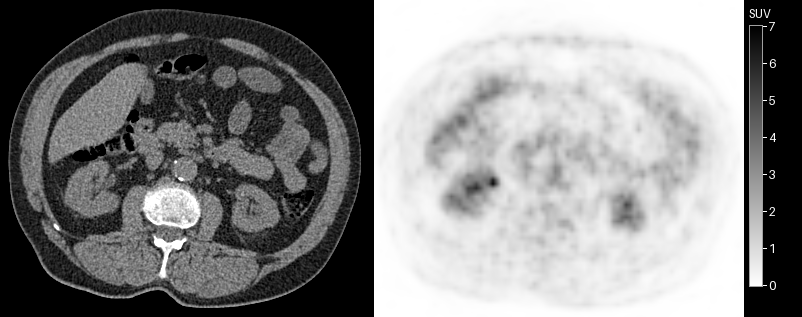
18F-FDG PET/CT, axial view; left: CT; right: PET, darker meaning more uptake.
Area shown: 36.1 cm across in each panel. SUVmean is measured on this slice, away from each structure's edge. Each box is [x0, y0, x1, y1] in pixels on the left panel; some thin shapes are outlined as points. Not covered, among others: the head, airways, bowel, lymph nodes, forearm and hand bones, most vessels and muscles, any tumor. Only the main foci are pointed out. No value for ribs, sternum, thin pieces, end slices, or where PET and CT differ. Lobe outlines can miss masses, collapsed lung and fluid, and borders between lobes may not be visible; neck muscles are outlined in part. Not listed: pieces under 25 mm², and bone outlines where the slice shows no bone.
Abdominal level.
On this slice:
- Gallbladder: [141, 86, 152, 102]
- Left kidney: [232, 183, 278, 231]; mean SUV 2.4
- Right kidney: [65, 160, 118, 216]; mean SUV 2.5
- Liver: [49, 63, 146, 162]; mean SUV 2.2
- Pancreas: [156, 120, 195, 147]; mean SUV 1.8
- Aorta: [172, 157, 197, 179]; mean SUV 2.4
- IVC: [146, 149, 163, 170]; mean SUV 2.1
- Left paraspinal muscles: [170, 249, 252, 293]; mean SUV 0.6
- Right paraspinal muscles: [79, 246, 158, 282]; mean SUV 0.7
- Left psoas muscle: [201, 195, 220, 237]; mean SUV 0.9
- Right psoas muscle: [121, 188, 141, 231]; mean SUV 1.0
- Vertebra: [142, 189, 200, 228] and outline 155,238 166,243 183,240 180,248 172,248 169,252 165,263 165,276 163,277 159,276 159,272 164,260 164,252 155,244; mean SUV 1.5
Increased uptake in or close to the left kidney lies at [248, 215, 255, 218] and [250, 202, 256, 209]; highest among them: SUV up to 5.0 here. On PET there is increased uptake at [91, 181, 108, 195] and [113, 177, 123, 186], in or next to the right kidney (brightest of these: SUV up to 6.5 here).